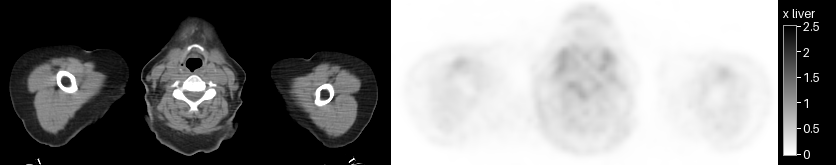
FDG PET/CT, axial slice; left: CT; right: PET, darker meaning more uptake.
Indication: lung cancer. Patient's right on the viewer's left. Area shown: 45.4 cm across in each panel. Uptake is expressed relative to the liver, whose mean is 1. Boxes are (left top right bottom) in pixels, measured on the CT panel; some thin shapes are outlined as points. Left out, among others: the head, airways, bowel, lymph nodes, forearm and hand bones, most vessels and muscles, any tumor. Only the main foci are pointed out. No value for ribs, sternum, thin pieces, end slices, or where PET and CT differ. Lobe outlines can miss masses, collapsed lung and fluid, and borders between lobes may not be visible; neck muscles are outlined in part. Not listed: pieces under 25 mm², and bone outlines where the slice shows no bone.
Middle of the neck.
Outlined structures:
- Left humerus: (315 84 333 105); mean uptake 0.1 times the liver's
- Right humerus: (57 71 76 93); mean uptake 0.2 times the liver's
- Cervical vertebra: (183 75 204 90) and (172 82 178 86) and (208 82 215 86) and outline 211,89 214,91 214,95 202,100 196,106 196,111 190,111 191,106 185,100 174,96 174,92 178,91 186,99 194,103